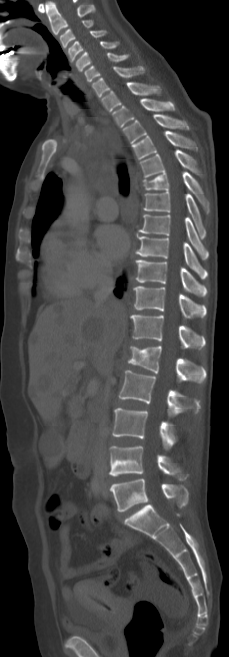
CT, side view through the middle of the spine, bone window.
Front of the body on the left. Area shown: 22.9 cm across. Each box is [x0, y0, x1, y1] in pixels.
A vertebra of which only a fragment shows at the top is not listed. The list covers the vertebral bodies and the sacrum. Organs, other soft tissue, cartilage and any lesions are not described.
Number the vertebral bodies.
C1 at [39, 4, 44, 12] (anterior arch). C2 at [45, 4, 67, 34] (body and dens). C3 at [61, 32, 72, 42]. C4 at [69, 44, 81, 54]. The C5 vertebra is at [76, 55, 89, 68]. The C6 vertebra is at [86, 68, 96, 77]. C7: [94, 80, 107, 93]. The T1 vertebra is at [104, 94, 117, 109]. T2: [114, 108, 131, 124]. T3: [125, 123, 143, 140]. T4 at [135, 139, 155, 157]. T5: [142, 157, 162, 175]. T6 at [146, 175, 168, 189]. The T7 vertebra is at [146, 193, 170, 211]. The T8 vertebra is at [144, 215, 170, 234]. T9 at [139, 238, 168, 256]. T10 at [138, 260, 167, 282]. The T11 vertebra is at [136, 287, 164, 309]. T12: [134, 316, 162, 339]. L1 at [132, 347, 159, 370]. L2 at [120, 372, 154, 401]. The L3 vertebra is at [114, 409, 146, 436]. L4: [111, 447, 142, 475]. L5: [113, 479, 146, 510]. Sacrum and coccyx: [124, 505, 207, 643].